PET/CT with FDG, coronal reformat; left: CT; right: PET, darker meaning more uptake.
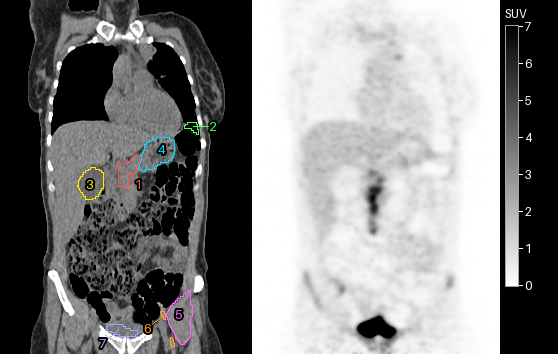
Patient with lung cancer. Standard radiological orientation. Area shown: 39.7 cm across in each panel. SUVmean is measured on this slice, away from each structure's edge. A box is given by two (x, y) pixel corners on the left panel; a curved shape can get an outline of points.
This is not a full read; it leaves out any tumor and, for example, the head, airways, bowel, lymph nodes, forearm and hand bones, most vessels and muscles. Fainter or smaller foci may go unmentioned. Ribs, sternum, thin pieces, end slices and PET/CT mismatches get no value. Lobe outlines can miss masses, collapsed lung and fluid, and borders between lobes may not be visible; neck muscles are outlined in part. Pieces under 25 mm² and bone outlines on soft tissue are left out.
The plane lies in the front part of the trunk.
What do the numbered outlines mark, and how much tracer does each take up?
1: pancreas, mean SUV 1.6
2: lower lobe of the left lung
3: gallbladder, mean SUV 0.6
4: stomach with its contents, mean SUV 1.4
5: left iliopsoas muscle, mean SUV 0.8
6: left iliac or femoral artery
7: bladder, peak above the display maximum of SUV 7
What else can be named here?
Liver: (50, 120)-(156, 241)
Lower lobe of the right lung: outline (57, 116) (78, 116) (79, 118) (94, 119) (73, 119) (72, 121) (64, 121) (63, 123) (57, 124) (52, 132) (52, 118) (56, 118)
Middle lobe of the right lung: (53, 84)-(107, 119); mean SUV 0.4
Upper lobe of the left lung: (147, 43)-(196, 123); mean SUV 0.4
Upper lobe of the right lung: (58, 45)-(117, 85); mean SUV 0.3
Heart muscle: outline (153, 88) (166, 92) (173, 97) (174, 102) (178, 105) (180, 123) (172, 134) (152, 128) (144, 123) (138, 115) (136, 110) (137, 97) (142, 92); mean SUV 1.1
Right atrium: (102, 82)-(123, 119); mean SUV 1.3
Left ventricle: (149, 96)-(176, 128); mean SUV 1.1
Right ventricle: (120, 79)-(153, 126); mean SUV 1.2
Aorta: (113, 54)-(129, 91); mean SUV 1.5
Right iliac or femoral artery: (90, 309)-(94, 316)
Left iliac or femoral vein: (158, 317)-(169, 344)
Right iliac or femoral vein: (91, 313)-(96, 325)
Portal or splenic vein: (106, 146)-(111, 151)
Pulmonary artery: (133, 69)-(150, 80); mean SUV 1.2
Right gluteus minimus: (51, 287)-(58, 314)
Right iliopsoas muscle: (66, 292)-(89, 349); mean SUV 0.9
Left pelvic bone: (127, 330)-(150, 353) and (193, 275)-(203, 291); mean SUV 3.3
Right pelvic bone: outline (50, 270) (56, 272) (65, 297) (72, 307) (72, 314) (65, 310) (60, 301) (55, 283) (48, 274) and (100, 326)-(124, 353); mean SUV 2.5
Left clavicle: (130, 21)-(142, 36); mean SUV 1.2
Right clavicle: (97, 21)-(114, 40); mean SUV 1.4
Sternum: (114, 32)-(137, 42)
Right ribs: (88, 36)-(97, 42) and (68, 47)-(74, 51) and (57, 62)-(60, 68) and (54, 81)-(57, 87) and (50, 97)-(53, 102) and (49, 112)-(52, 121) and (47, 135)-(50, 145) and (48, 161)-(51, 169) and (49, 184)-(53, 188)
Left ribs: (144, 37)-(151, 42) and (166, 43)-(172, 46) and (179, 56)-(184, 63) and (188, 75)-(192, 83) and (194, 96)-(197, 104) and (197, 116)-(200, 124) and (201, 139)-(204, 147) and (196, 165)-(200, 175)
On PET there is increased uptake at (104, 315)-(143, 340), in or next to the bladder (peak above the display maximum of SUV 7).
There is increased uptake at (115, 185)-(129, 214) (peak above the display maximum of SUV 7).